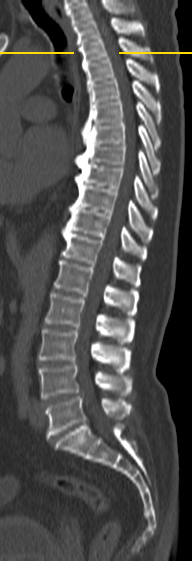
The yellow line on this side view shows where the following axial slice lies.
The slice is at T3.
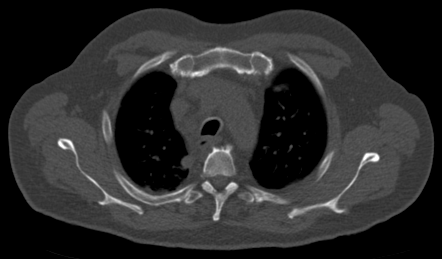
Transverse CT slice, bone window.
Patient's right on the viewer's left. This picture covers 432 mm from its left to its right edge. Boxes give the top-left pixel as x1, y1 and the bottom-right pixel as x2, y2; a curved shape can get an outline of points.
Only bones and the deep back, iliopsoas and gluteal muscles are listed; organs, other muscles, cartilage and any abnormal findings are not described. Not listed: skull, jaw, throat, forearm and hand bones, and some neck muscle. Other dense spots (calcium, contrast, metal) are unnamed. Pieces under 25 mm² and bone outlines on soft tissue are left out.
T3 vertebra at x1=204 y1=145 x2=234 y2=175 and outline 236,185 237,188 223,201 219,218 213,220 213,215 216,211 215,196 206,191 206,189 215,190 216,193 223,193. Part of T4: x1=186 y1=192 x2=202 y2=203 and x1=240 y1=192 x2=252 y2=201 and x1=203 y1=181 x2=212 y2=189 and x1=226 y1=182 x2=235 y2=189. Left 1st rib: x1=262 y1=55 x2=273 y2=75. Left 2nd rib: x1=289 y1=55 x2=323 y2=94. The left 3rd rib is at x1=316 y1=152 x2=332 y2=178. Left 4th rib: x1=248 y1=186 x2=285 y2=203. Right 2nd rib: x1=134 y1=52 x2=168 y2=78. Right 3rd rib: x1=103 y1=112 x2=111 y2=143. Right 4th rib at outline 116,173 136,189 151,196 167,195 195,184 182,200 150,204 128,193. Sternum: x1=193 y1=47 x2=251 y2=75. Left scapula: outline 366,152 377,153 379,159 363,165 353,183 339,198 338,206 344,211 319,207 293,217 288,215 294,207 324,202 336,196 351,181. Right scapula: outline 60,138 67,138 73,143 80,167 105,191 140,206 142,212 117,203 99,203 103,198 101,190 80,171 74,154 58,145. Left deep back muscles: x1=224 y1=198 x2=257 y2=218. The right deep back muscles are at x1=181 y1=196 x2=214 y2=220.